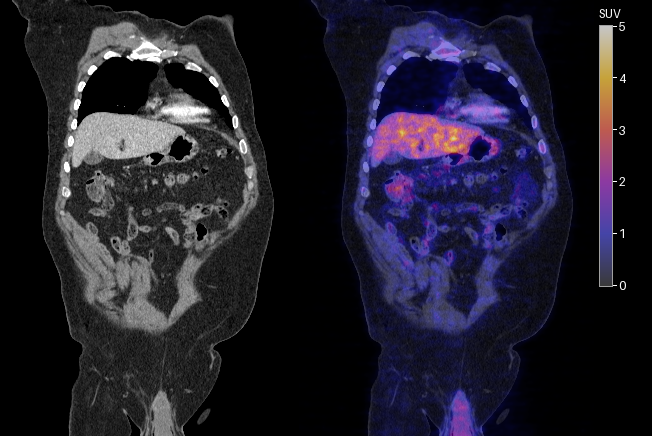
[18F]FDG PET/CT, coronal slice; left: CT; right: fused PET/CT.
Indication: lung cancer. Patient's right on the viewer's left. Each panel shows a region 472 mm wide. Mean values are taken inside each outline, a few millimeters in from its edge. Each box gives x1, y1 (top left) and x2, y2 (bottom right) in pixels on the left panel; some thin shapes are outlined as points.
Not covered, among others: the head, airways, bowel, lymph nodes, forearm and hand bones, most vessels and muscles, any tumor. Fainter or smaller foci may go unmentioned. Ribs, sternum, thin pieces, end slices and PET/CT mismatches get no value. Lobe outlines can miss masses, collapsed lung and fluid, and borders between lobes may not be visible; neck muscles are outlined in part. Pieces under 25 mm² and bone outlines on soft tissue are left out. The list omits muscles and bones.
The plane lies in the front part of the trunk.
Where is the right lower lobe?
At x1=78 y1=111 x2=86 y2=122.
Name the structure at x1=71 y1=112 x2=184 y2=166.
Liver, SUVmean about 2.5.
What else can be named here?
Right ventricle: x1=159 y1=94 x2=205 y2=122; SUVmean about 1.4
Stomach: x1=143 y1=134 x2=197 y2=166; SUVmean about 1.1
Left upper lobe: outline 177,63 181,64 184,69 190,69 204,75 212,84 217,91 219,100 226,107 227,113 231,118 232,127 227,124 225,116 217,108 186,91 183,87 173,85 169,81 164,68 167,64; SUVmean about 0.4
Right middle lobe: x1=79 y1=88 x2=146 y2=113; SUVmean about 0.4
Gallbladder: x1=84 y1=151 x2=102 y2=164; SUVmean about 1.1
Right atrium: x1=145 y1=99 x2=150 y2=106
Right upper lobe: x1=84 y1=58 x2=157 y2=92; SUVmean about 0.4